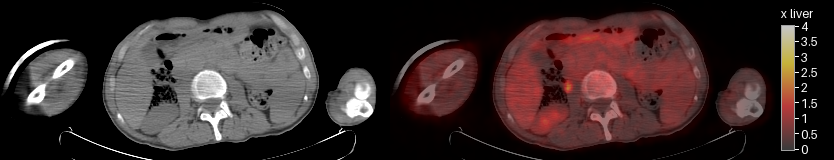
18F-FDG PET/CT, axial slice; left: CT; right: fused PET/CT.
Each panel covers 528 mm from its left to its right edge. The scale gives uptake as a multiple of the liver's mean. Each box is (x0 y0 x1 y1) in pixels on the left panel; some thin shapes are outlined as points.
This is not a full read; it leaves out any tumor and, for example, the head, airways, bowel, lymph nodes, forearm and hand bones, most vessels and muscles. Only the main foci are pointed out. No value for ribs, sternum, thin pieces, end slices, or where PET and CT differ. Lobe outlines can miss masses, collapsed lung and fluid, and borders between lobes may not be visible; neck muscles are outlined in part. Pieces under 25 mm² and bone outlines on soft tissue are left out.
Abdomen.
| Structure | Location | Uptake |
|---|---|---|
| gallbladder | (140 41 159 67) | about 0.5 x liver |
| right kidney | (141 104 177 133) | about 1.2 x liver |
| liver | (115 40 153 128) | mean uptake on this slice 1.0 times the whole liver's mean |
| spleen | (270 75 302 122) | about 0.7 x liver |
| stomach with its contents | (208 25 246 42) | about 1.1 x liver |
| aorta | (188 57 212 70) | about 0.8 x liver |
| IVC | (185 66 192 73) | - |
| left paraspinal muscles | (222 111 264 138) | about 0.4 x liver |
| right paraspinal muscles | (162 122 211 144) | about 0.4 x liver |
| left psoas muscle | (227 78 244 101) | about 0.4 x liver |
| right psoas muscle | (177 85 189 113) | about 0.5 x liver |
| left humerus | (341 88 358 111) | - |
| vertebrae (parts of two levels) | (190 71 225 100) and (220 101 232 116) and (198 108 201 112) and outline 221,110 226,116 220,118 215,125 220,135 220,139 217,140 213,125 208,120 201,119 201,114 208,114 211,118 214,118 | about 1.0 x liver |
| right rib | (118 115 122 121) | - |
| left ribs | (300 50 304 57) and (304 68 309 77) | - |